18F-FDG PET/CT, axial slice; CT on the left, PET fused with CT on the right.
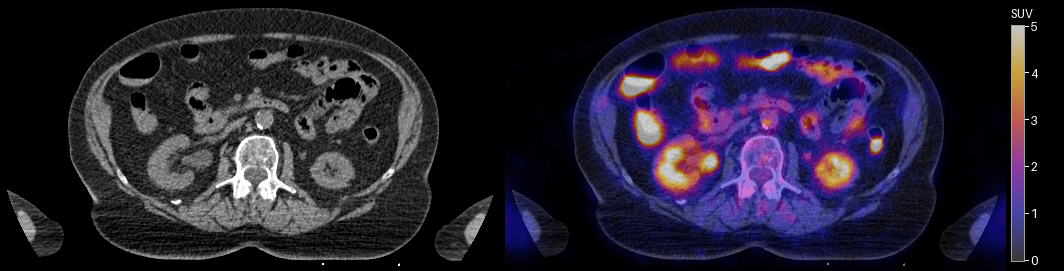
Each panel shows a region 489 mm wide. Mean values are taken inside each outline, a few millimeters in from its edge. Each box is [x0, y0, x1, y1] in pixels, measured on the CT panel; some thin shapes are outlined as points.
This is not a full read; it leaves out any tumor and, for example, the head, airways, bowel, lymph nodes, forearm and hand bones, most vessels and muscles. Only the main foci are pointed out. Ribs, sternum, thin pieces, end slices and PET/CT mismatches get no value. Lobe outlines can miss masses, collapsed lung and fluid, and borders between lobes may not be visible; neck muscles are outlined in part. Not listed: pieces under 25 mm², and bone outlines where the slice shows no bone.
The slice passes through the abdomen.
On this slice:
Left kidney: [310, 153, 354, 189]; SUVmean 3.7
Right kidney: [147, 134, 194, 189]; SUVmean 4.1
Aorta: [255, 110, 272, 127]; SUVmean 2.5
Inferior vena cava: [227, 117, 243, 129]
Left deep back muscles: [259, 193, 323, 232]; SUVmean 1.1
Right deep back muscles: [183, 193, 248, 229]; SUVmean 1.0
Left psoas: [283, 145, 291, 176]
Right psoas: [219, 153, 229, 176]
Vertebrae (parts of two levels): outline 252,136 266,136 272,140 277,151 275,176 294,192 278,187 274,198 270,198 267,188 258,186 269,176 266,168 260,166 250,166 243,171 243,178 251,184 244,184 238,196 233,196 233,187 228,182 216,187 236,175 236,151 244,139 and [243, 187, 248, 195] and [261, 190, 266, 196]; SUVmean 1.6
Right ribs: [118, 170, 126, 182] and [172, 200, 180, 203]
Left rib: [383, 168, 392, 178]
On PET there is increased uptake at [327, 158, 343, 176], in or next to the left kidney (peak above SUV 5, the top of the scale). On PET there is increased uptake at [155, 149, 179, 182], in or next to the right kidney (peak above SUV 5, the top of the scale).
There is also increased uptake at [117, 77, 146, 94], [255, 53, 282, 69] and [366, 139, 376, 151] (highest among them: peak above SUV 5, the top of the scale), outside the named organs. Uptake is also increased at [132, 113, 155, 143] and [200, 156, 210, 168] (highest among them: peak above SUV 5, the top of the scale).